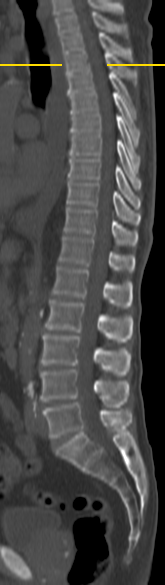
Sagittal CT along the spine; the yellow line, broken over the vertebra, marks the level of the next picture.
The line crosses the T4 vertebral body.
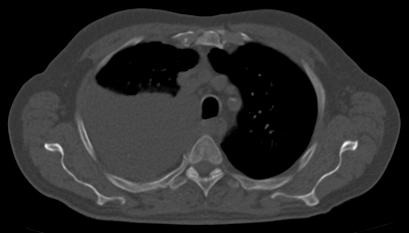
CT, axial slice, bone window.
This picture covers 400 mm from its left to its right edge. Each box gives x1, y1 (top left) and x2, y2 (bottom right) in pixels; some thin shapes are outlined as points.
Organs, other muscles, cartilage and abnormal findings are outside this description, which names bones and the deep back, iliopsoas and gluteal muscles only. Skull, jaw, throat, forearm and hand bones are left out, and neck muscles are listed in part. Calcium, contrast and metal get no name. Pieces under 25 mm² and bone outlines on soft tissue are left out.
T4 vertebra at x1=189 y1=135 x2=222 y2=164 and outline 216,169 221,170 222,174 208,189 207,194 196,181 186,175 188,173 192,175 198,173 200,178 208,178 212,175 211,173 219,174 217,172 219,170. The part of T5 is at x1=171 y1=178 x2=185 y2=188 and x1=186 y1=167 x2=196 y2=174. Left 3rd rib at x1=305 y1=67 x2=324 y2=112. Left 4th rib at x1=297 y1=144 x2=315 y2=171. Left 5th rib at x1=233 y1=174 x2=290 y2=189. Right 3rd rib at x1=97 y1=38 x2=142 y2=69. The right 4th rib is at x1=77 y1=118 x2=96 y2=160. The right 5th rib is at outline 184,157 187,159 185,169 164,188 128,191 112,183 106,175 145,184 158,181 174,171. Sternum at x1=188 y1=30 x2=223 y2=47. Left scapula at outline 347,140 357,141 357,146 354,150 345,151 341,155 339,167 318,183 315,188 317,203 309,205 300,198 272,196 275,192 288,195 309,192 321,176 338,164 340,147. The right scapula is at outline 50,142 58,143 62,147 66,168 79,180 90,184 106,196 122,196 124,201 111,199 99,204 95,193 63,168 61,155 57,151 45,148 45,143. The left deep back muscles are at x1=211 y1=182 x2=242 y2=206. The right deep back muscles are at x1=165 y1=182 x2=201 y2=208.